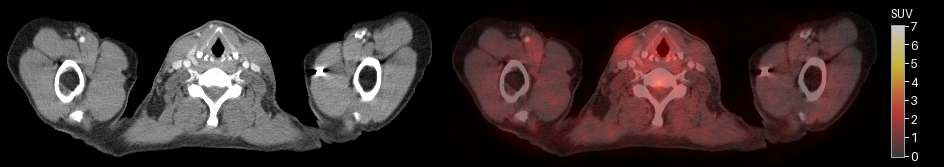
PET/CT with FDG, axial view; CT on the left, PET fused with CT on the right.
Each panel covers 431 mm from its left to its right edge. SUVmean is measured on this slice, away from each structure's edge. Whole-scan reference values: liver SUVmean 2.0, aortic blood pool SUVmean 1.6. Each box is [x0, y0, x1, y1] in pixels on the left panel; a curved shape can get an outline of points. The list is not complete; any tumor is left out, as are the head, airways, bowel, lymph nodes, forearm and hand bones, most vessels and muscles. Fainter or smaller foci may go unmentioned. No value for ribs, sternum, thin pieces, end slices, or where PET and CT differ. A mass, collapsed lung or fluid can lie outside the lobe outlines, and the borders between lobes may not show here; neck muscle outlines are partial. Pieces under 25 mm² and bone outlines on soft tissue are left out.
The slice passes through the lower neck.
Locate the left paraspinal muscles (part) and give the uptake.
At [222, 107, 242, 127]; mean SUV 1.3.
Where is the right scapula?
At [69, 111, 82, 121].
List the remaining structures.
Right paraspinal muscles (part): [179, 102, 202, 126]; mean SUV 1.2
Right lobe of the thyroid: [187, 48, 196, 64]
Cervical vertebrae (parts of two levels): [188, 68, 242, 86] and [188, 85, 202, 91] and [230, 85, 239, 89] and outline 228,90 239,90 239,94 226,98 219,105 215,115 216,124 208,123 211,115 210,105 204,98 191,95 190,92 202,92 211,101 216,102; mean SUV 1.9
Left humerus: [354, 57, 380, 101]; mean SUV 0.7
Left scapula: [354, 114, 360, 120]
Right humerus: [55, 60, 83, 103]; mean SUV 0.6